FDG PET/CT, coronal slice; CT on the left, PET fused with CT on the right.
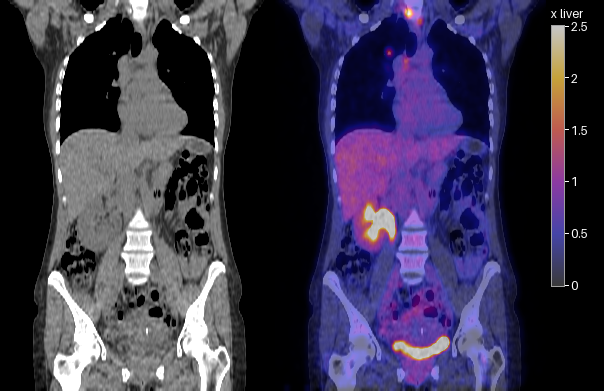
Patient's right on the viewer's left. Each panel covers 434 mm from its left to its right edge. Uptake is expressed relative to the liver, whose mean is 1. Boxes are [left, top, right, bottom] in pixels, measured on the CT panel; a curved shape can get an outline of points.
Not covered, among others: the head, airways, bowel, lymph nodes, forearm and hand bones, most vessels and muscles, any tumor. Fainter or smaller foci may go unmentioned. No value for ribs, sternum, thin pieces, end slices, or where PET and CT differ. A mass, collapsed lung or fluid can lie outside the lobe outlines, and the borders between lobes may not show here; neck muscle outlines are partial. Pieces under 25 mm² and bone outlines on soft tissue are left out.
The plane lies in the middle of the trunk.
The urinary bladder is at [152, 338, 171, 352], peak above 2.5 times the liver's mean, the top of the scale. Right kidney [78, 203, 107, 249]: mean uptake 1.7 times the liver's. Liver, [61, 128, 187, 221], mean uptake on this slice 1.0 times the whole liver's mean. The left lower lobe is at [182, 125, 214, 143]. The right lower lobe is at [60, 100, 118, 143], mean uptake 0.3 times the liver's. Right middle lobe, [62, 81, 119, 121], mean uptake 0.2 times the liver's. Left upper lobe [153, 22, 214, 127]: mean uptake 0.2 times the liver's. The right upper lobe is at [63, 19, 131, 87], mean uptake 0.2 times the liver's outside the focus. The pancreas is at [153, 166, 170, 187], mean uptake 0.7 times the liver's. Stomach [182, 138, 206, 152]: mean uptake 0.3 times the liver's. The myocardium is at outline 163,94 171,97 174,103 181,106 184,112 187,113 188,119 184,130 181,130 180,134 171,134 170,137 163,137 162,134 153,134 153,131 148,130 146,127 146,119 148,119 150,125 158,128 159,131 175,131 182,124 183,116 174,105 170,105 166,99 163,99. Left atrium at [128, 81, 158, 118]. Right atrium, [117, 97, 143, 130], mean uptake 0.8 times the liver's. Left ventricle [149, 97, 182, 130]: mean uptake 0.7 times the liver's. The aorta is at [140, 178, 153, 215] and [137, 50, 157, 62], mean uptake 0.7 times the liver's. Left iliac vein at [150, 263, 160, 284] and [167, 294, 176, 318]. Right iliac vein at outline 119,266 124,266 122,281 116,288 107,315 103,315 103,307 114,290. The inferior vena cava is at [117, 169, 134, 218] and [121, 125, 137, 140], mean uptake 0.8 times the liver's. Pulmonary artery, [132, 66, 155, 77], mean uptake 0.7 times the liver's. Left gluteus medius [210, 275, 228, 343]: mean uptake 0.2 times the liver's. Right gluteus medius [44, 288, 61, 359]: mean uptake 0.3 times the liver's. The left gluteus minimus is at [204, 297, 217, 343]. Right gluteus minimus [59, 300, 73, 352]: mean uptake 0.3 times the liver's. The left iliopsoas is at [155, 238, 205, 312], mean uptake 0.3 times the liver's. The right iliopsoas is at outline 116,235 121,238 121,249 113,290 106,302 103,303 95,321 91,321 89,316 83,312 73,299 67,285 70,288 74,288 75,291 80,291 81,294 87,294 88,297 94,296 97,272 101,260 105,250 and [82, 375, 85, 381], mean uptake 0.4 times the liver's. The left ilium and acetabulum are at outline 212,263 222,263 225,271 220,271 217,277 214,278 203,303 203,321 206,325 206,334 204,337 201,337 200,334 193,334 192,337 188,337 181,347 181,356 177,356 177,341 184,327 188,310 205,287, mean uptake 0.4 times the liver's. The left inferior pubic (ischiopubic) ramus is at [155, 366, 163, 377]. The right ilium and acetabulum are at outline 51,272 59,272 67,293 90,319 94,331 99,340 102,341 105,359 102,359 101,350 99,352 93,343 89,343 88,340 80,340 79,343 78,340 74,340 75,319 72,310 62,294 52,284 48,284, mean uptake 0.6 times the liver's. The right inferior pubic (ischiopubic) ramus is at [122, 369, 129, 381]. Sacrum: [129, 278, 145, 284]. The left clavicle is at [180, 16, 188, 24]. The right clavicle is at [85, 16, 92, 21]. The left femur is at [183, 332, 229, 390], mean uptake 0.3 times the liver's. Right femur [54, 341, 99, 390]: mean uptake 0.4 times the liver's. Vertebrae (parts of five levels) [127, 0, 147, 8] and [133, 6, 145, 18] and [130, 210, 147, 227] and [124, 231, 151, 249] and [122, 253, 152, 274]: mean uptake 0.8 times the liver's outside the focus. The right ribs are at [96, 22, 104, 30] and [77, 38, 83, 46] and [64, 56, 67, 65] and [60, 69, 63, 80] and [56, 84, 61, 96] and [56, 100, 60, 112] and [56, 119, 59, 130] and [56, 141, 59, 152] and [58, 169, 61, 180] and [63, 197, 65, 205]. Left ribs at [172, 25, 180, 33] and [194, 38, 199, 43] and [208, 53, 211, 62] and [212, 69, 215, 77] and [215, 84, 217, 93] and [213, 100, 217, 108] and [215, 116, 217, 127] and [215, 138, 217, 152] and [214, 166, 217, 180].
Increased uptake in or close to the urinary bladder lies at [119, 338, 173, 359]; peak above 2.5 times the liver's mean, the top of the scale. Increased uptake in or close to the right kidney lies at [89, 203, 119, 240]; peak above 2.5 times the liver's mean, the top of the scale.
Focal uptake at the edge of the spine, at [130, 9, 135, 18]: peak above 2.5 times the liver's mean, the top of the scale. Focal uptake in the lower neck or upper chest, near the midline, next to the spine, at [143, 19, 145, 24]: peak uptake 1.6 times the liver's mean. Focal uptake at the edge of the right upper lobe, at [113, 50, 115, 52]: peak uptake 1.4 times the liver's mean. At the edge of a vertebra, degenerative change or muscle can take up FDG; infection, inflammation or a tumor can look the same.